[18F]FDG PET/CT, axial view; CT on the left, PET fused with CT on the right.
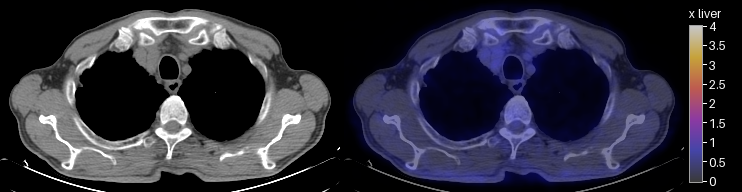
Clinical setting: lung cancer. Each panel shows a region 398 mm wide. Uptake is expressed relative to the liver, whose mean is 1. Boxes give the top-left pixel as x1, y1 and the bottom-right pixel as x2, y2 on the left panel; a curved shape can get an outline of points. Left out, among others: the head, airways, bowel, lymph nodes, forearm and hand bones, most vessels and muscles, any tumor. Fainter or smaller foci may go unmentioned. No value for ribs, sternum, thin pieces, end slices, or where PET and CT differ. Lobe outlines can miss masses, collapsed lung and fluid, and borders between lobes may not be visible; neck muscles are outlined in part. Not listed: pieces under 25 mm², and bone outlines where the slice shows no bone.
Chest.
Left upper lobe x1=178 y1=50 x2=263 y2=140: mean uptake 0.2 times the liver's. The right upper lobe is at x1=76 y1=51 x2=167 y2=140, mean uptake 0.2 times the liver's. The left deep back muscles are at x1=175 y1=139 x2=202 y2=160, mean uptake 0.3 times the liver's. The right deep back muscles are at x1=141 y1=138 x2=165 y2=158, mean uptake 0.4 times the liver's. Left clavicle at x1=189 y1=29 x2=211 y2=44. Right clavicle: x1=138 y1=32 x2=153 y2=44. The left scapula is at outline 286,114 299,115 300,118 296,123 288,124 279,139 270,147 268,154 274,163 271,168 264,166 257,152 221,158 227,152 237,152 248,146 258,148 267,144 277,135 282,117. Right scapula at outline 41,115 54,116 58,133 71,145 93,147 111,158 95,150 81,150 72,166 64,167 62,164 70,154 68,147 57,138 50,124 40,120. The sternum is at x1=142 y1=17 x2=201 y2=35. Vertebrae (parts of three levels) x1=169 y1=96 x2=179 y2=99 and x1=160 y1=102 x2=186 y2=124 and outline 157,129 168,134 176,134 184,129 189,130 190,133 172,147 170,157 167,158 167,143 155,132 and x1=144 y1=137 x2=153 y2=145: mean uptake 0.6 times the liver's. The right ribs are at x1=77 y1=58 x2=93 y2=71 and x1=67 y1=82 x2=74 y2=102 and outline 78,120 92,134 109,142 124,141 150,132 137,145 110,150 87,138 79,128. Left ribs at x1=250 y1=57 x2=266 y2=75 and x1=259 y1=95 x2=269 y2=121.